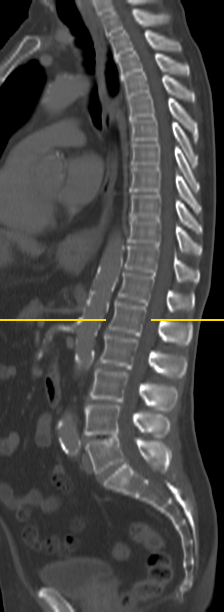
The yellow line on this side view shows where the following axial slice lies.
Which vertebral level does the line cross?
Level: L1.
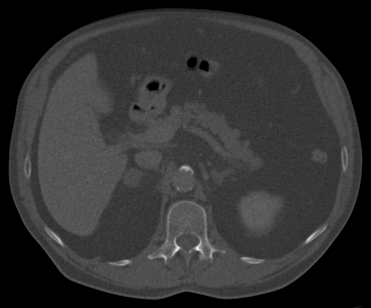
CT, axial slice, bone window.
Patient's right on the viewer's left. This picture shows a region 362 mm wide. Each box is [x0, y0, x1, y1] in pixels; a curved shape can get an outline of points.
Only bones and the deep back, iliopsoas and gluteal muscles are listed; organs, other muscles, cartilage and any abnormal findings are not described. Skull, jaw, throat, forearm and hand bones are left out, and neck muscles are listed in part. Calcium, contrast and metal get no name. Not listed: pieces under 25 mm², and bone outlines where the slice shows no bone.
Structures:
- L1 vertebra: [148, 200, 224, 262]
- Left 10th rib: [342, 146, 347, 170]
- Left 11th rib: [305, 225, 326, 242]
- Left 12th rib: [242, 257, 264, 262]
- Right 10th rib: [23, 154, 30, 176]
- Right 11th rib: [45, 226, 62, 245]
- Right 12th rib: [108, 260, 129, 265]
- Left deep back muscles: [193, 255, 266, 285]
- Right deep back muscles: [103, 260, 183, 285]